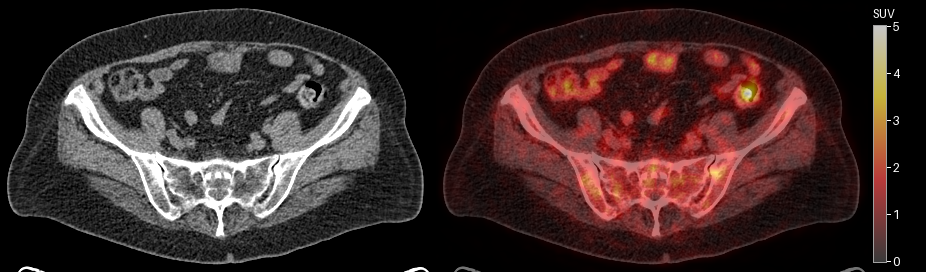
FDG PET/CT, transverse slice; CT on the left, PET fused with CT on the right.
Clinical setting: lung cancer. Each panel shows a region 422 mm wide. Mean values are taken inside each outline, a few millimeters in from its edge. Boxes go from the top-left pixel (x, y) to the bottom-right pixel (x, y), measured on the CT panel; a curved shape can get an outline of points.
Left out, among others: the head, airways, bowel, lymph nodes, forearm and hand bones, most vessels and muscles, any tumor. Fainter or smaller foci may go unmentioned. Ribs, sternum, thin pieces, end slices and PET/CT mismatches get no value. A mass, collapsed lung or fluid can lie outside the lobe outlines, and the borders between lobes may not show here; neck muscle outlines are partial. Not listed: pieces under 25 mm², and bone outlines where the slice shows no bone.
The slice passes through the pelvis.
| Structure | Location | Uptake |
|---|---|---|
| left iliac artery | (262, 125) to (267, 133) | - |
| right iliac artery | (165, 129) to (175, 138) | - |
| left iliac vein | (251, 137) to (266, 148) | - |
| right iliac vein | (170, 136) to (183, 147) | - |
| left paraspinal muscles | (227, 209) to (250, 232) | mean SUV 0.7 |
| right paraspinal muscles | (185, 208) to (215, 233) | mean SUV 0.9 |
| left gluteus maximus | outline (333, 177) (346, 177) (346, 187) (292, 218) (271, 221) (298, 192) | mean SUV 0.7 |
| right gluteus maximus | (87, 177) to (155, 221) | mean SUV 0.7 |
| left gluteus medius | outline (367, 112) (374, 114) (378, 125) (377, 150) (372, 161) (360, 167) (338, 168) (296, 187) (294, 183) (301, 169) (325, 149) (347, 139) | mean SUV 0.8 |
| right gluteus medius | (57, 125) to (141, 187) | mean SUV 0.8 |
| right gluteus minimus | (74, 114) to (98, 139) | - |
| left iliopsoas muscle | (267, 94) to (350, 150) | mean SUV 1.0 |
| right iliopsoas muscle | (97, 108) to (164, 150) | mean SUV 1.0 |
| left iliac bone | outline (358, 88) (369, 94) (369, 102) (361, 106) (343, 133) (310, 152) (298, 168) (283, 201) (267, 215) (256, 215) (254, 208) (257, 209) (273, 190) (276, 159) (287, 152) (307, 148) (334, 128) | mean SUV 1.8 |
| right iliac bone | outline (79, 85) (83, 86) (95, 106) (101, 122) (116, 139) (136, 151) (157, 152) (160, 156) (157, 164) (164, 190) (169, 201) (178, 208) (180, 215) (177, 218) (165, 218) (151, 204) (139, 169) (127, 152) (97, 136) (85, 124) (79, 109) (72, 102) (65, 102) (71, 89) | mean SUV 1.7 |
| sacrum | (159, 156) to (273, 228) | mean SUV 1.8 |